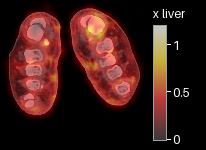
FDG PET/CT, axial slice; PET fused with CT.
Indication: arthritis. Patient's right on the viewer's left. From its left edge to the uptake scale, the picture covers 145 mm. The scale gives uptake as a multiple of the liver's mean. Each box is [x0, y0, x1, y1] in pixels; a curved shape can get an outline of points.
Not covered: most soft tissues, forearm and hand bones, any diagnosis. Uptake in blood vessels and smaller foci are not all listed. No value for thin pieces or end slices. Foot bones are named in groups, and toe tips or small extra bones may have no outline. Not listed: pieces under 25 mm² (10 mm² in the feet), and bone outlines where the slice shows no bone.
Ankle or foot level.
On this slice:
Left metatarsals: outline 86,14 96,14 104,21 99,37 112,41 115,63 122,70 116,78 109,78 108,68 100,64 102,54 97,50 96,42 89,41 88,34 80,26 80,19 and [117, 81, 128, 93]; about 0.4 x liver
Right metatarsals: [25, 48, 41, 90] and [27, 18, 49, 46] and [25, 93, 35, 107]; about 0.2 x liver